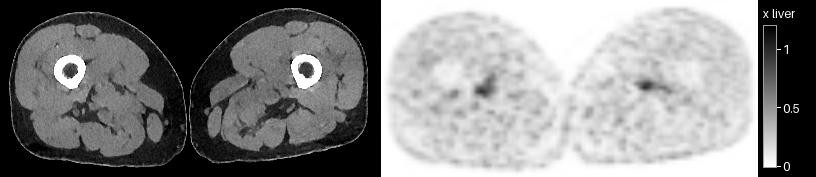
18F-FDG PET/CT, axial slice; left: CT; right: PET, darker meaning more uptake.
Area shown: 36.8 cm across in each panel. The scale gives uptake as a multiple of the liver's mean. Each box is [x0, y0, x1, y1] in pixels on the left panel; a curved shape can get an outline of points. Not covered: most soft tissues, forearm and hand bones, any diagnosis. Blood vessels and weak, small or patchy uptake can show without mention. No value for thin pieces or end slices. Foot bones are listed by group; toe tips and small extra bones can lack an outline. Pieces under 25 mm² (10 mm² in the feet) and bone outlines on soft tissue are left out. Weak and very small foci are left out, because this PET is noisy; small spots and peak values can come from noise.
Thighs.
Left femur, [291, 53, 322, 89], mean uptake 0.1 times the liver's. Right femur [54, 53, 85, 87]: mean uptake 0.1 times the liver's.